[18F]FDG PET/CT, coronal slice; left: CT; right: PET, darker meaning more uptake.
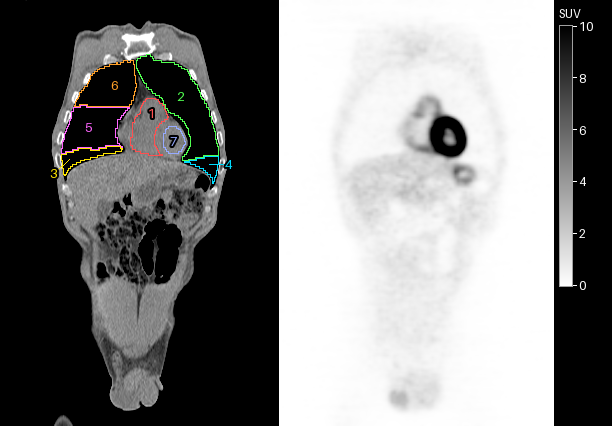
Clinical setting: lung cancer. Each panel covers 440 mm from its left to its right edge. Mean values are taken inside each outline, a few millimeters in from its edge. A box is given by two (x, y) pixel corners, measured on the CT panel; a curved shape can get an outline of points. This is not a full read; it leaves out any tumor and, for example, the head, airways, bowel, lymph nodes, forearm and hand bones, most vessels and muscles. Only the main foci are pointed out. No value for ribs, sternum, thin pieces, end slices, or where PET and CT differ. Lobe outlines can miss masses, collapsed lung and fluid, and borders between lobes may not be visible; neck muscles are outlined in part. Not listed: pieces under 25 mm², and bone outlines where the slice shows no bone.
The plane lies in the front part of the trunk.
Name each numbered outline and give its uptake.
1: right ventricle, SUVmean 3.7, well above the liver
2: left upper lobe, SUVmean 0.3, well below the liver
3: right lower lobe, SUVmean 0.3, well below the liver
4: left lower lobe, SUVmean 0.3, well below the liver
5: right middle lobe, SUVmean 0.3, well below the liver
6: right upper lobe, SUVmean 0.3, well below the liver
7: left ventricle, above SUV 10, the top of the scale
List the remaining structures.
Gallbladder: (97, 199)-(113, 220); SUVmean 1.1, below the liver
Liver: (67, 152)-(181, 228); SUVmean 1.6
Stomach: (130, 165)-(197, 205); SUVmean 2.6, above the liver
Myocardium: outline (168, 118) (179, 122) (188, 133) (189, 145) (179, 157) (166, 157) (160, 153) (155, 144) (157, 128); above SUV 10, the top of the scale
Right atrium: (118, 113)-(131, 142); SUVmean 1.9, above the liver
Sternum: (122, 34)-(153, 59)
Right ribs: (104, 56)-(108, 63) and (83, 73)-(88, 83) and (71, 92)-(77, 102) and (64, 111)-(70, 121) and (57, 133)-(62, 142) and (55, 154)-(61, 166) and (62, 184)-(67, 189)
Left ribs: (169, 53)-(171, 59) and (190, 69)-(195, 80) and (201, 90)-(206, 100) and (212, 111)-(215, 123) and (217, 133)-(222, 144) and (218, 158)-(223, 172)